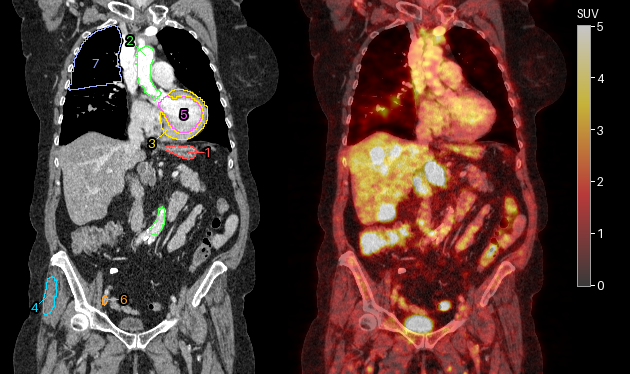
FDG PET/CT, coronal view; left: CT; right: fused PET/CT.
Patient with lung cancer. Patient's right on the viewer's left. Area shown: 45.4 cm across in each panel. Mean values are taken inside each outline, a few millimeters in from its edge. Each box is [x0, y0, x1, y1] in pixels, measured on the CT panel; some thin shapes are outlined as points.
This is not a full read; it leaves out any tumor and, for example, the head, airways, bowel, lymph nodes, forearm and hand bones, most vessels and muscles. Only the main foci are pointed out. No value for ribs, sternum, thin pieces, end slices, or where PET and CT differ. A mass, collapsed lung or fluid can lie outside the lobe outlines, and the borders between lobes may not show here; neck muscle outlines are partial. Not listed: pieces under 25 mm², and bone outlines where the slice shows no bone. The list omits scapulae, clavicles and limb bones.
The plane lies in the middle of the trunk.
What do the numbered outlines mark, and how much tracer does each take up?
1: stomach, SUVmean about 2.8, similar to the liver
2: aorta, SUVmean about 2.7, similar to the liver
3: myocardium, SUVmean about 1.7, below the liver
4: right gluteus medius, SUVmean about 1.2
5: left ventricle, SUVmean about 2.9, similar to the liver
6: right iliac or femoral vein
7: right upper lobe, SUVmean about 0.5, well below the liver
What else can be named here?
Liver: [59, 131, 145, 225] and [87, 165, 90, 167]; SUVmean about 3.0 away from the focus
Left lower lobe: [191, 99, 230, 149]; SUVmean about 0.3, well below the liver
Right lower lobe: [59, 97, 126, 143]; SUVmean about 0.9, well below the liver
Right middle lobe: [66, 84, 125, 105]; SUVmean about 1.3, below the liver
Left upper lobe: [157, 27, 218, 105]; SUVmean about 0.4, well below the liver
Pancreas: [179, 166, 202, 191]; SUVmean about 1.7, below the liver
Right atrium: [130, 97, 157, 131]; SUVmean about 2.7, similar to the liver
Left iliac or femoral artery: [147, 235, 154, 243] and [171, 295, 176, 301]
Right iliac or femoral artery: [135, 232, 148, 243] and [104, 289, 108, 294]
Left iliac or femoral vein: [170, 302, 176, 315]
Inferior vena cava: [130, 179, 143, 231] and [124, 120, 143, 154]; SUVmean about 2.4 outside the foci, below the liver
Portal and splenic vein: [171, 170, 178, 178] and [107, 169, 112, 171]
Pulmonary artery: [151, 62, 173, 87]; SUVmean about 2.7, similar to the liver
Left gluteus minimus: [207, 278, 220, 304]; SUVmean about 1.0
Right gluteus minimus: [57, 268, 68, 307]; SUVmean about 1.2
Left iliopsoas: outline 208,267 206,276 193,293 190,301 190,305 206,325 204,339 197,342 191,336 191,325 177,307 177,301 179,300 180,291 183,288 189,288; SUVmean about 1.3
Right iliopsoas: [73, 267, 100, 307] and [67, 332, 79, 344]; SUVmean about 1.1
Left hip bone: outline 215,261 223,263 225,269 213,278 207,291 199,299 198,303 193,306 193,297 and outline 165,320 175,320 175,322 164,331 158,332 151,337 143,348 137,346 139,333 155,327; SUVmean about 1.9
Right hip bone: outline 60,250 66,254 82,289 86,303 103,313 119,329 132,333 134,335 133,347 129,348 110,331 91,327 90,320 87,317 85,318 80,311 76,311 73,292 64,271 56,264 51,264 52,256; SUVmean about 1.8
Right ribs: [97, 19, 115, 28] and [82, 31, 90, 38] and [73, 48, 78, 53] and [68, 64, 72, 70] and [65, 80, 68, 88] and [59, 97, 64, 104] and [59, 114, 62, 123] and [55, 136, 58, 143] and [55, 159, 58, 165] and [54, 180, 58, 183]
Left ribs: [168, 21, 182, 27] and [189, 31, 195, 38] and [201, 47, 207, 53] and [210, 64, 215, 70] and [216, 82, 221, 89] and [220, 97, 225, 106] and [224, 118, 230, 126] and [229, 140, 233, 147] and [228, 159, 232, 167]
A focus of increased uptake lies at the edge of the inferior vena cava, at [124, 174, 138, 193]; peak over SUV 5, where the scale ends. There is a focus of increased uptake at the edge of the inferior vena cava (peak SUV 4.9 in this picture), at [122, 147, 129, 154]. A focus of increased uptake lies in the chest, left of the midline, at [147, 34, 152, 40]; peak SUV 4.6 in this picture. Focal uptake over the liver, at [107, 192, 111, 195]: peak SUV 4.6 in this picture. A focus of increased uptake lies in the chest, right of the midline, next to the right middle lobe, at [127, 89, 130, 93]; peak SUV 4.2 in this picture.
There is also increased uptake at [73, 232, 109, 253] (peak over SUV 5, where the scale ends), outside the named organs. Uptake is also increased at [136, 160, 156, 184], [117, 315, 143, 331], [82, 146, 99, 174], [90, 204, 106, 219] and [100, 144, 112, 159] (highest among them: peak over SUV 5, where the scale ends).